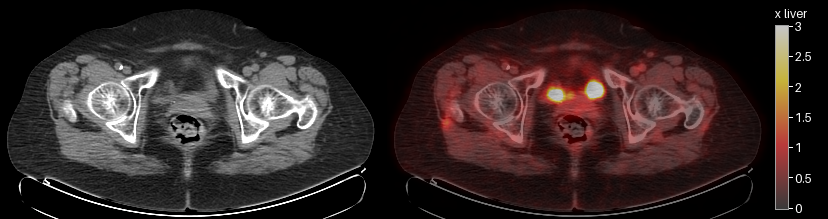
18F-FDG PET/CT, axial slice; CT on the left, PET fused with CT on the right.
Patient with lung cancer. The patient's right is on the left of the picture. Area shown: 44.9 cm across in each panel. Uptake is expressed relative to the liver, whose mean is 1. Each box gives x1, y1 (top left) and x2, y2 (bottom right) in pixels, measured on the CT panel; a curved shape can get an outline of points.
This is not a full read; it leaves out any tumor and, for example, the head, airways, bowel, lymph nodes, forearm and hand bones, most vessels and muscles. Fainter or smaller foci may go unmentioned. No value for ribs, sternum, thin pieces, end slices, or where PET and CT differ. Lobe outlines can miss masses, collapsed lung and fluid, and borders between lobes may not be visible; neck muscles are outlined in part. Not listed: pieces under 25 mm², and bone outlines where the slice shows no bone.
Pelvis.
| Structure | Location | Uptake |
|---|---|---|
| urinary bladder | x1=196 y1=81 x2=217 y2=103 and x1=157 y1=96 x2=173 y2=102 | peak above 3 times the liver's mean, the top of the scale |
| left femoral artery | x1=251 y1=64 x2=258 y2=71 | - |
| right femoral artery | x1=115 y1=63 x2=121 y2=69 | - |
| left femoral vein | x1=242 y1=66 x2=252 y2=76 | - |
| right femoral vein | x1=122 y1=66 x2=130 y2=73 | - |
| left gluteus maximus | x1=213 y1=132 x2=313 y2=174 | mean uptake 0.3 times the liver's |
| right gluteus maximus | x1=57 y1=121 x2=162 y2=175 | mean uptake 0.4 times the liver's |
| right gluteus medius | x1=48 y1=82 x2=65 y2=115 | mean uptake 0.5 times the liver's |
| left iliopsoas | x1=258 y1=63 x2=287 y2=88 | mean uptake 0.4 times the liver's |
| right iliopsoas | x1=87 y1=60 x2=116 y2=78 | mean uptake 0.5 times the liver's |
| left acetabulum, superior pubic ramus and ischium | outline 218,69 246,81 250,87 242,103 243,109 268,122 252,141 242,142 235,92 222,85 216,72 | mean uptake 0.4 times the liver's |
| right acetabulum, superior pubic ramus and ischium | outline 154,69 158,71 155,81 140,94 135,123 136,140 131,143 111,130 106,123 133,107 133,99 123,88 121,81 | mean uptake 0.5 times the liver's |
| left femur | x1=247 y1=85 x2=316 y2=128 | mean uptake 0.2 times the liver's |
| right femur | x1=86 y1=82 x2=130 y2=121 and x1=64 y1=104 x2=74 y2=117 | mean uptake 0.3 times the liver's |